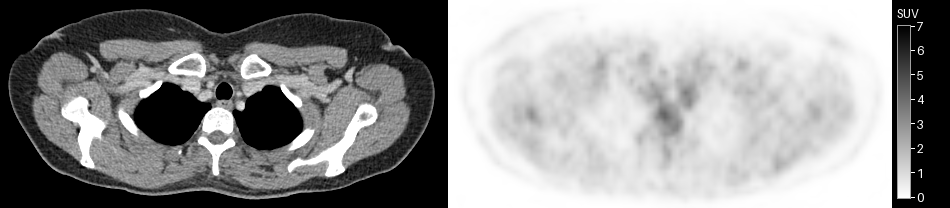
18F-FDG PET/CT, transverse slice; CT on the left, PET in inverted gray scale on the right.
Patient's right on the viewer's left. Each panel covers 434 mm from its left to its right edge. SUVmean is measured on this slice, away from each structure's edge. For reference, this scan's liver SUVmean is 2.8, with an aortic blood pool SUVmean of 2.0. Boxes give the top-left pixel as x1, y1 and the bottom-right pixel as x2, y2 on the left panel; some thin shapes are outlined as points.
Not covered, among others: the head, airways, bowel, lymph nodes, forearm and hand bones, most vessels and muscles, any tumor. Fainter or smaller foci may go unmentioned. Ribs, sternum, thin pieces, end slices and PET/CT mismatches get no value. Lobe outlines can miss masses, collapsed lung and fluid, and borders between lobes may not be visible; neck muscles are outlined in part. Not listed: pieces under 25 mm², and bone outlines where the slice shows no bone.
Level of the thoracic inlet.
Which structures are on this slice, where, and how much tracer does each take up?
[{"structure": "left upper lobe", "location": "x1=235 y1=87 x2=300 y2=149", "uptake": "SUVmean 0.7, well below the liver"}, {"structure": "right upper lobe", "location": "x1=135 y1=84 x2=209 y2=144", "uptake": "SUVmean 0.6, well below the liver"}, {"structure": "left deep back muscles", "location": "x1=221 y1=150 x2=252 y2=173", "uptake": "SUVmean 1.0"}, {"structure": "right deep back muscles", "location": "x1=179 y1=147 x2=211 y2=170", "uptake": "SUVmean 0.9"}, {"structure": "left clavicle", "location": "x1=241 y1=55 x2=271 y2=78", "uptake": "SUVmean 1.8"}, {"structure": "right clavicle", "location": "x1=167 y1=54 x2=205 y2=76", "uptake": "SUVmean 1.6"}, {"structure": "left scapula", "location": "outline 361,104 372,106 376,118 357,131 342,157 341,172 327,175 325,162 291,168 294,160 308,160 337,143", "uptake": "SUVmean 1.6"}, {"structure": "right scapula", "location": "x1=62 y1=96 x2=107 y2=167", "uptake": "SUVmean 1.8"}, {"structure": "vertebra", "location": "x1=202 y1=108 x2=232 y2=132 and outline 199,139 206,139 212,145 221,145 227,141 234,142 232,146 218,154 217,173 213,172 212,151 204,144 199,143", "uptake": "SUVmean 3.2"}, {"structure": "right ribs", "location": "x1=139 y1=82 x2=160 y2=98 and x1=119 y1=111 x2=137 y2=133"}, {"structure": "left ribs", "location": "x1=281 y1=87 x2=300 y2=107 and x1=290 y1=131 x2=312 y2=149"}]